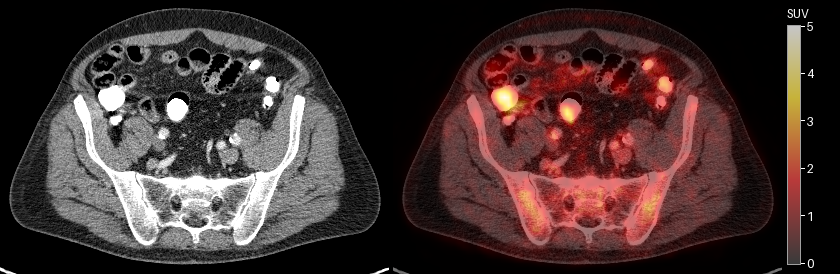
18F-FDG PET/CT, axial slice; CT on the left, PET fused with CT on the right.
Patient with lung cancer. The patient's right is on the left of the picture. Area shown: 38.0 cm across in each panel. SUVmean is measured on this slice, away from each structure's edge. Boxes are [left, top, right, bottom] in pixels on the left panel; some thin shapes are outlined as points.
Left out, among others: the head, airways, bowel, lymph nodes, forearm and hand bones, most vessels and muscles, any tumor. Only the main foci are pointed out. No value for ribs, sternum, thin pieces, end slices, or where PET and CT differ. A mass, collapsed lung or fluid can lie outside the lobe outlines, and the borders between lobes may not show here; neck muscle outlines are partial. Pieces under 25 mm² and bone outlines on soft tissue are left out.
The slice passes through the pelvis.
Left iliac artery: [230, 134, 238, 144]. Right iliac artery: [159, 128, 169, 138]. The left iliac vein is at [220, 146, 238, 164], mean SUV 1.6. The right iliac vein is at [153, 137, 164, 150]. Left paraspinal muscles [202, 231, 229, 248]: mean SUV 0.6. The right paraspinal muscles are at [160, 228, 190, 247], mean SUV 0.8. Left gluteus maximus outline 324,197 330,197 336,203 326,216 275,241 260,241 263,232 280,217: mean SUV 0.5. Right gluteus maximus, outline 54,199 69,200 109,216 127,232 129,244 117,244 85,225 65,218 53,207 51,202, mean SUV 0.5. Left gluteus medius [270, 112, 339, 211]: mean SUV 0.6. Right gluteus medius [48, 117, 119, 210]: mean SUV 0.5. Left gluteus minimus outline 307,103 319,109 319,116 310,132 309,148 303,162 287,173 299,148 300,123: mean SUV 0.7. Right gluteus minimus outline 68,109 75,112 85,151 98,166 101,176 91,173 77,158 73,134 65,121: mean SUV 0.6. The left iliopsoas muscle is at [236, 92, 293, 168], mean SUV 0.7. Right iliopsoas muscle [91, 109, 152, 168]: mean SUV 0.7. Left iliac bone, outline 296,95 304,97 304,105 295,156 276,180 255,236 246,244 237,244 234,225 250,199 256,172 270,171 287,151, mean SUV 1.8. The right iliac bone is at outline 77,95 81,95 89,111 93,144 99,156 117,171 132,171 136,175 142,201 155,222 155,239 150,244 142,244 134,236 113,180 88,153 85,129 74,105, mean SUV 1.9. Sacrum, [137, 174, 253, 242], mean SUV 1.5.
Further areas of uptake in the abdomen or pelvis: [106, 93, 116, 105]; SUV up to 4.8 here.